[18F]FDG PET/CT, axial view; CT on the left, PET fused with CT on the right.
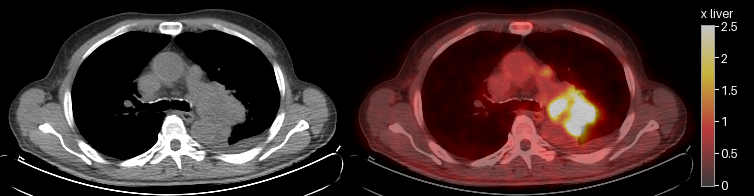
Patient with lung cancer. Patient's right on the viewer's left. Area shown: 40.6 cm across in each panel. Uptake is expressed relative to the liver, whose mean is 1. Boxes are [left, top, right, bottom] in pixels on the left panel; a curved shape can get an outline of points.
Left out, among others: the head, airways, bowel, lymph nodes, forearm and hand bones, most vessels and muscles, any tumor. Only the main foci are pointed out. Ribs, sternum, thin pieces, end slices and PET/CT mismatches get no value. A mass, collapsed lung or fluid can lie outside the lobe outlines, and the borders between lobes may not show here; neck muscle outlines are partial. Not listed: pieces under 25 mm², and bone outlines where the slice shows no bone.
Thoracic level.
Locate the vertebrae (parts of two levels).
Outline 173,116 184,127 185,143 198,151 202,158 196,159 185,153 167,154 159,161 151,163 166,144 163,126 and [173, 156, 180, 167].
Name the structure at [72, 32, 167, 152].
Right upper lobe, mean uptake 0.2 times the liver's.
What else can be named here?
Left scapula: outline 302,120 306,122 306,128 294,131 281,146 260,158 269,150 280,145 289,132
Right ribs: [83, 30, 120, 57] and [65, 93, 72, 125] and outline 159,134 163,138 163,144 149,159 142,164 122,164 153,147 and [79, 142, 103, 162]
Pulmonary artery: [188, 74, 212, 106]
Sternum: [159, 22, 182, 34]
Left upper lobe: [178, 31, 278, 131]; mean uptake 0.3 times the liver's
Left deep back muscles: [182, 157, 209, 173]; mean uptake 0.5 times the liver's
Right lower lobe: outline 159,116 157,135 150,146 125,155 112,152 129,143
Aorta: outline 220,95 230,98 233,106 228,115 217,114 213,118 214,131 205,140 207,142 201,142 193,137 192,124 213,115 215,99 and [153, 53, 182, 82]; mean uptake 0.8 times the liver's
Right scapula: outline 45,123 50,125 59,134 67,148 84,155 90,163 67,150 57,135 40,129 40,126
Right deep back muscles: [147, 158, 175, 175]; mean uptake 0.5 times the liver's
Left ribs: [224, 29, 252, 43] and [274, 67, 283, 93] and [270, 115, 283, 138] and [188, 137, 206, 152] and [220, 149, 256, 162]
Increased uptake in the chest, left of the midline, next to the aorta covers [215, 87, 248, 140] (peak over 2.5 x liver, where the scale ends). There is a focus of increased uptake in the chest, left of the midline, next to the aorta and the pulmonary artery (peak over 2.5 x liver, where the scale ends), at [197, 98, 217, 117].